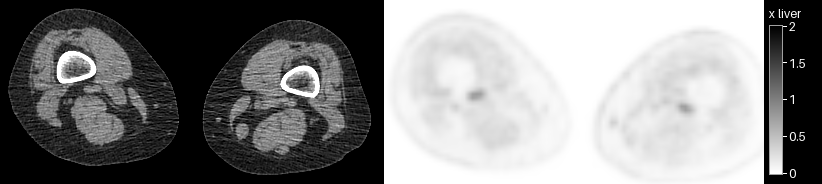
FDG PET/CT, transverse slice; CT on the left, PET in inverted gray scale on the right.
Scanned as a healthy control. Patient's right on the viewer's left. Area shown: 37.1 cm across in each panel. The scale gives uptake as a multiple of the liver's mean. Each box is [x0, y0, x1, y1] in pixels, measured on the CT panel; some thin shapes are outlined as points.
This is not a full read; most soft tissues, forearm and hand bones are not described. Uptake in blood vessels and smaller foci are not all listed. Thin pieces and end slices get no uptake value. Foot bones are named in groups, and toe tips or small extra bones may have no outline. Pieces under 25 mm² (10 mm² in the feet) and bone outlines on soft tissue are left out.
Thighs.
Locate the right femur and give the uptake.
At [57, 51, 95, 83]; mean uptake 0.1 times the liver's.
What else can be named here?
Left femur: [280, 65, 319, 97]; mean uptake 0.2 times the liver's